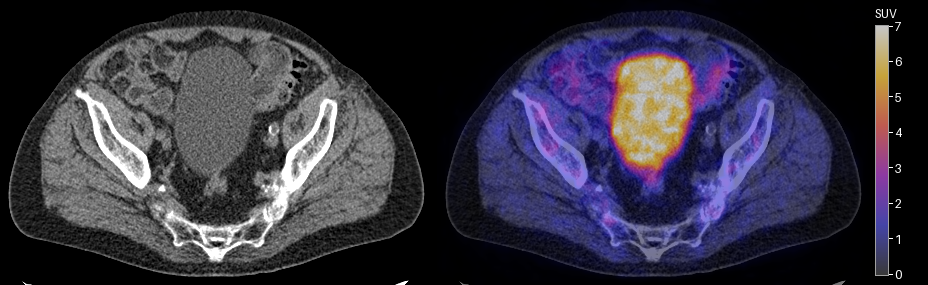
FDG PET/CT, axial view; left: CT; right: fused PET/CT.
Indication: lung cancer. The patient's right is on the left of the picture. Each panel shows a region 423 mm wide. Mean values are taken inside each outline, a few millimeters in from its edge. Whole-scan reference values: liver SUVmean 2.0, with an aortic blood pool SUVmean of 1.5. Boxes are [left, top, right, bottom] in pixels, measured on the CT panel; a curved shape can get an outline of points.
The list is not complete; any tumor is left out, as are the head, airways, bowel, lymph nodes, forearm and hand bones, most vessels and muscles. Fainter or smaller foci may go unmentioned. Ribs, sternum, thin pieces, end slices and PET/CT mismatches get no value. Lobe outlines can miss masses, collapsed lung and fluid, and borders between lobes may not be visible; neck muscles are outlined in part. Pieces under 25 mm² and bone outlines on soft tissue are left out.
Pelvic level.
Anatomy and uptake:
Urinary bladder: [177, 47, 251, 174]; peak over SUV 7, where the scale ends
Left iliac artery: [268, 121, 279, 132]
Right external iliac artery: [156, 130, 164, 138]
Left external iliac vein: [267, 133, 278, 146]
Right iliac vein: [160, 136, 170, 149]
Left gluteus maximus: outline 356,192 378,192 381,205 370,214 313,229 278,251 271,252 267,248 268,238 308,207 331,196; SUVmean about 0.7
Right gluteus maximus: [45, 187, 173, 255]; SUVmean about 0.8
Left gluteus medius: [307, 110, 390, 197]; SUVmean about 0.8
Right gluteus medius: [43, 110, 125, 194]; SUVmean about 0.8
Left gluteus minimus: outline 347,101 356,102 361,107 349,145 323,171 313,174 314,166 333,145 339,128 340,109; SUVmean about 0.7
Right gluteus minimus: outline 73,102 84,110 93,140 115,164 122,178 106,172 80,146 70,117; SUVmean about 1.0
Left iliopsoas: [282, 79, 336, 143]; SUVmean about 1.0
Right iliopsoas: [91, 89, 150, 146]; SUVmean about 1.3
Left ilium: outline 324,99 332,99 336,104 329,146 303,183 287,196 286,209 274,220 270,212 276,200 273,187 283,183 282,170 287,163 287,153 313,128 320,102; SUVmean about 1.4
Right ilium: outline 77,90 87,92 91,99 102,104 116,131 146,155 150,173 147,186 139,188 134,185 100,148 88,104 76,94; SUVmean about 1.7
Sacrum: [165, 209, 272, 260]; SUVmean about 0.8